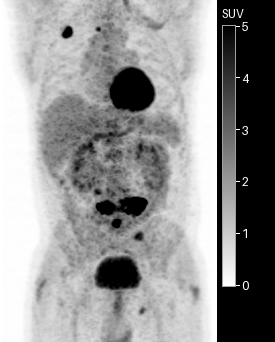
FDG PET maximum intensity projection (MIP), seen from the front, shoulders to thighs, in inverted gray scale.
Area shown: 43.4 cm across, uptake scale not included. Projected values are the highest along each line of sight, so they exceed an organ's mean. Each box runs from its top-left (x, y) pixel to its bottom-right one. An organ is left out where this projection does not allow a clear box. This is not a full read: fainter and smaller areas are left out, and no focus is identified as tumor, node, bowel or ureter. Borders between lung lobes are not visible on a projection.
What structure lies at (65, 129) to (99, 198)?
Right kidney, peak above the display maximum of SUV 5.
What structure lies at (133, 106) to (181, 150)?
Spleen, around SUV 2.2 as projected.
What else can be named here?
Heart: (82, 60) to (156, 114); peak above the display maximum of SUV 5
Left kidney: (129, 134) to (170, 199); SUV up to 4.8 here
Bladder: (92, 256) to (142, 297); peak above the display maximum of SUV 5
Liver: (38, 93) to (140, 181); around SUV 2.5 as projected
There is a focus of increased uptake in the right lung field, in or next to the upper lobe of the right lung (peak above the display maximum of SUV 5), at (60, 24) to (72, 38). Focal uptake over the spine, at (110, 218) to (121, 228): peak above the display maximum of SUV 5. Focal uptake in the chest, right of the midline, at (94, 25) to (101, 32): peak above the display maximum of SUV 5. Focal uptake over the sacrum, at (134, 232) to (141, 240): peak above the display maximum of SUV 5.
There is also increased uptake at (95, 196) to (147, 217) on this projection (peak above the display maximum of SUV 5).